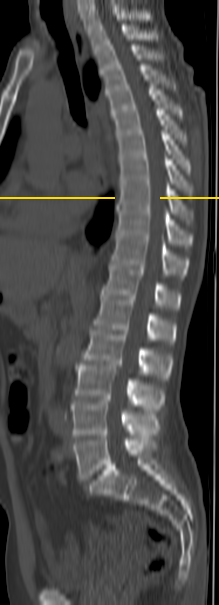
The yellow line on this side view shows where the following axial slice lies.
The slice is at T9.
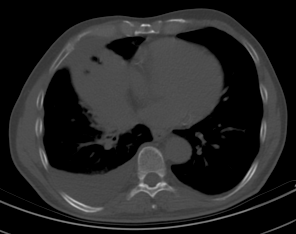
Axial CT, bone window.
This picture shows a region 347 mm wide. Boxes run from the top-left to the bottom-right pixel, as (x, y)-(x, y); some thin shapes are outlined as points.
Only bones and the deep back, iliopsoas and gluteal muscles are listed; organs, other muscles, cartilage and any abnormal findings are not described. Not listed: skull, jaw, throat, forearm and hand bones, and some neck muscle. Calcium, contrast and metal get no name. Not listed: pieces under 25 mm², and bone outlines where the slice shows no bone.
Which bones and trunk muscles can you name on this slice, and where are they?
| Structure | Location |
|---|---|
| T9 vertebra | (127, 147)-(173, 198) |
| left 6th rib | (245, 43)-(258, 63) |
| left 7th rib | (260, 85)-(267, 103) |
| left 8th rib | (260, 121)-(265, 142) |
| left 9th rib | (214, 162)-(257, 200) |
| right 5th rib | (50, 44)-(73, 71) |
| right 6th rib | (36, 92)-(42, 108) |
| right 7th rib | (35, 119)-(41, 136) |
| right 8th rib | (39, 149)-(47, 170) |
| right 9th rib | outline (62, 193) (85, 206) (95, 208) (102, 207) (102, 209) (92, 212) (81, 210) (68, 202) (62, 196) |
| sternum | (135, 24)-(159, 34) |
| left deep back muscles | (157, 193)-(195, 209) |
| right deep back muscles | (117, 193)-(148, 211) |